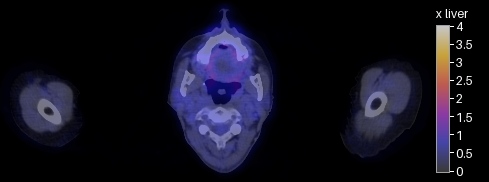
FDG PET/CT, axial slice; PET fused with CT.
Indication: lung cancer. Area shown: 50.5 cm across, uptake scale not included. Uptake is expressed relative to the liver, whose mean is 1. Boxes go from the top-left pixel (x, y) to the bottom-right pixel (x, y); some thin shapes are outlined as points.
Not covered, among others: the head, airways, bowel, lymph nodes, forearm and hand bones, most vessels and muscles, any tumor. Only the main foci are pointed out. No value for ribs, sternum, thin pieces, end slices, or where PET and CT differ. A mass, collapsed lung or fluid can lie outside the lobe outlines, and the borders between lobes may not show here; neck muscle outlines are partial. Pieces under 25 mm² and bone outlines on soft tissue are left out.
Level of the upper cervical spine.
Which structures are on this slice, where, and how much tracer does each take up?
The left humerus is at (366, 90) to (387, 116), about 0.2 x liver. The right humerus is at (37, 98) to (60, 123), about 0.1 x liver. Cervical vertebrae (parts of two levels) (197, 107) to (239, 122) and (199, 125) to (207, 133) and outline (233, 125) (238, 125) (239, 131) (237, 133) (230, 131) (230, 137) (224, 143) (224, 146) (218, 148) (209, 132) (221, 136) (229, 132): about 0.6 x liver.